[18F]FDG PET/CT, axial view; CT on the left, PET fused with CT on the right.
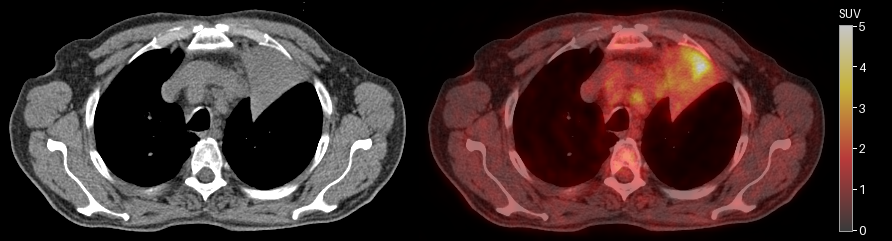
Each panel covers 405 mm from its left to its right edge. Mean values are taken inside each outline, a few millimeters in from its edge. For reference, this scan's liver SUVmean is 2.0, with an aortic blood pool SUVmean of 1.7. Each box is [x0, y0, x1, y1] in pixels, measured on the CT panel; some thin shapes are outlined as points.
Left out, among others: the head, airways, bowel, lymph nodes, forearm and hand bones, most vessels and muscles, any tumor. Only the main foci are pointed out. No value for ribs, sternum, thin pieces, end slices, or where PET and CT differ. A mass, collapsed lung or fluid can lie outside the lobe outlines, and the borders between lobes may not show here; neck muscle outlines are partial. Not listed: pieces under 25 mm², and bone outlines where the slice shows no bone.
Thoracic level.
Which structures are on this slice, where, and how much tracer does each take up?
The left upper lobe is at [223, 83, 321, 189], SUVmean 0.4, well below the liver. The right upper lobe is at [94, 49, 196, 185], SUVmean 0.5, well below the liver. The left deep back muscles are at [211, 190, 245, 212], SUVmean 1.0. The right deep back muscles are at [168, 188, 201, 212], SUVmean 0.9. The left scapula is at outline 365,139 370,140 370,146 353,152 347,172 323,194 324,202 334,208 329,211 307,209 294,218 294,210 311,203 326,186 342,175 349,163 352,145 357,140. Right scapula outline 49,139 64,144 69,171 92,197 112,212 127,214 126,219 105,211 85,214 78,210 88,203 88,197 66,171 63,154 48,148: SUVmean 0.9. The sternum is at [188, 24, 232, 50]. Vertebra, [185, 139, 225, 198], SUVmean 1.8. Right ribs: [128, 39, 158, 62] and [86, 89, 98, 128] and [91, 153, 111, 179]. Left ribs: [261, 34, 290, 58] and [316, 82, 330, 113] and [311, 137, 327, 168] and [245, 186, 295, 198].
A focus of increased uptake lies in the chest, left of the midline, next to a left rib, at [263, 48, 292, 82]; peak above SUV 5, the top of the scale.